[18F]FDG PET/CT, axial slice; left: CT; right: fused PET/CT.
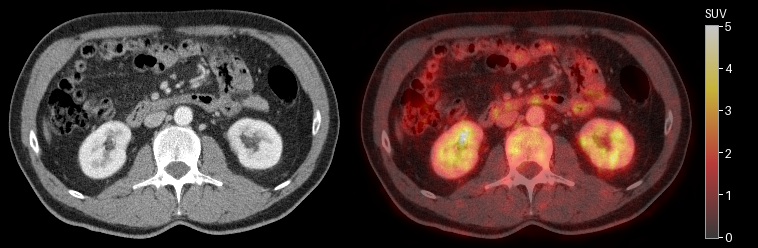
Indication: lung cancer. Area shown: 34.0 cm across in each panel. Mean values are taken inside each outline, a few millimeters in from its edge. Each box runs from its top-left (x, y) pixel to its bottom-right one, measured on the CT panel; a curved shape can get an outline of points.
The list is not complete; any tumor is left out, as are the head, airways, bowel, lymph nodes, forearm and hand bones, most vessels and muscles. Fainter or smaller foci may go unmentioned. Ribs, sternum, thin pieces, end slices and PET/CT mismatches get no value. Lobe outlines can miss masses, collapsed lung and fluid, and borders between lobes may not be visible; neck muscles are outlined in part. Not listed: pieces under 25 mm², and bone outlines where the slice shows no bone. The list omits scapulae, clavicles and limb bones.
Abdomen.
| Structure | Location | Uptake |
|---|---|---|
| left kidney | (227, 118) to (281, 168) | SUVmean 2.7 |
| right kidney | (79, 121) to (131, 177) | SUVmean 2.9 |
| liver | (44, 124) to (49, 139) | - |
| aorta | (175, 106) to (192, 125) | SUVmean 1.9 |
| inferior vena cava | (144, 111) to (164, 126) | - |
| left deep back muscles | (184, 184) to (261, 220) | SUVmean 0.8 |
| right deep back muscles | (92, 189) to (174, 223) | SUVmean 0.7 |
| left psoas | (202, 137) to (226, 173) | SUVmean 0.9 |
| right psoas | (132, 144) to (152, 177) | SUVmean 0.8 |
| vertebra | outline (172, 126) (191, 129) (197, 135) (200, 153) (195, 168) (220, 181) (221, 185) (208, 180) (184, 182) (178, 200) (172, 183) (135, 186) (158, 173) (153, 143) (159, 132) | SUVmean 2.5 |
| right ribs | (30, 131) to (37, 151) and (70, 191) to (81, 197) | - |
| left ribs | (313, 112) to (320, 133) and (276, 180) to (289, 188) | - |
Increased uptake in or close to the right kidney lies at (106, 130) to (116, 144); peak above SUV 5, the top of the scale.